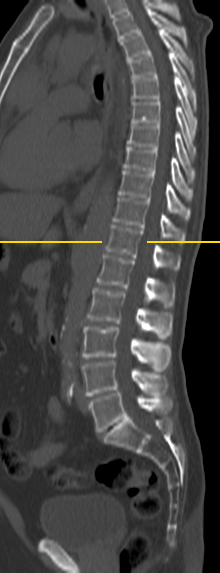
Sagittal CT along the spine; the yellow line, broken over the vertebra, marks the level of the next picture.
The line crosses the T12 vertebral body.
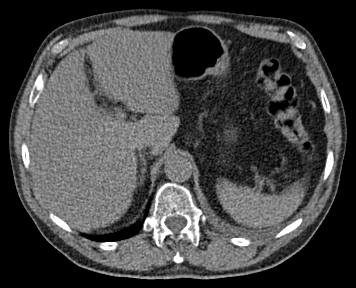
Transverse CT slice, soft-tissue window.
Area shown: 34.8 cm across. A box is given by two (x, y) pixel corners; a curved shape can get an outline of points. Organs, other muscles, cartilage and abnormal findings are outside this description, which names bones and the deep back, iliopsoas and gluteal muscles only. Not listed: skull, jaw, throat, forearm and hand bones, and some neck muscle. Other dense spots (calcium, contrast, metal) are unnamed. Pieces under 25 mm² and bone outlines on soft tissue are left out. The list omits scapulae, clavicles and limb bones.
The part of T11 is at (175, 253)-(181, 261). The T12 vertebra is at (152, 183)-(201, 246). Left rib 8: (321, 91)-(329, 112). Left rib 9: (324, 153)-(332, 179). Left rib 10: (276, 220)-(300, 236). Left rib 11: (232, 238)-(249, 245). Right rib 8: (30, 77)-(41, 104). Right rib 9: (22, 145)-(29, 167). Right rib 10: (51, 214)-(70, 230). Right rib 11 at (100, 242)-(117, 249). Right rib 12: (144, 218)-(152, 230). Left paraspinal muscles at (186, 237)-(248, 265). Right paraspinal muscles at (111, 241)-(173, 265).